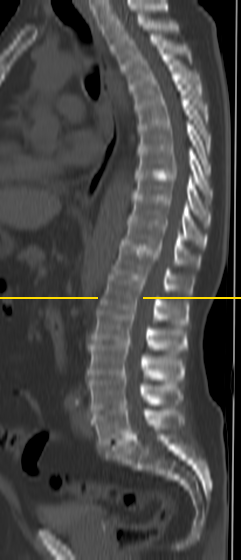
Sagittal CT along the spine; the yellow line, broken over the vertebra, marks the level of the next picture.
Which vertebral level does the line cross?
Level: L1.
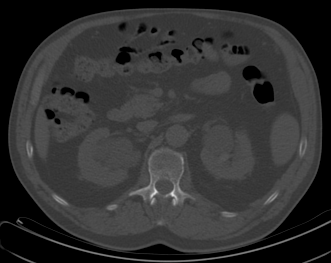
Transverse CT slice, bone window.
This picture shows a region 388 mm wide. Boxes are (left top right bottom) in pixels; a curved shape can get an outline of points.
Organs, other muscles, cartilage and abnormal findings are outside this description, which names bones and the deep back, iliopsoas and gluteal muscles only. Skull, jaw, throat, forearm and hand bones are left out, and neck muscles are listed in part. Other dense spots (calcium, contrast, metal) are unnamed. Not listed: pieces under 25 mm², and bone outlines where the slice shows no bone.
L1 vertebra: (130 149 193 204). Left 10th rib at (299 138 306 156). Left 11th rib: (265 191 278 204). The left 12th rib is at (222 212 236 216). The right 10th rib is at (27 141 31 157). Right 11th rib at (53 194 66 205). Right 12th rib at (106 205 116 209). Left deep back muscles: (168 202 232 237). Right deep back muscles at (88 203 156 233). Right psoas at (139 171 145 183).